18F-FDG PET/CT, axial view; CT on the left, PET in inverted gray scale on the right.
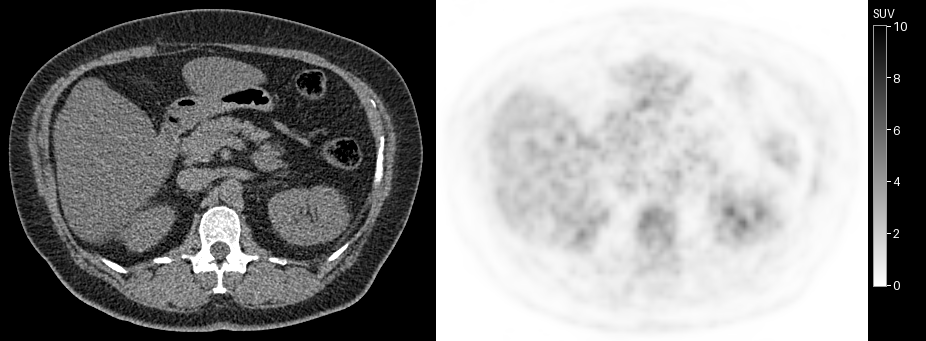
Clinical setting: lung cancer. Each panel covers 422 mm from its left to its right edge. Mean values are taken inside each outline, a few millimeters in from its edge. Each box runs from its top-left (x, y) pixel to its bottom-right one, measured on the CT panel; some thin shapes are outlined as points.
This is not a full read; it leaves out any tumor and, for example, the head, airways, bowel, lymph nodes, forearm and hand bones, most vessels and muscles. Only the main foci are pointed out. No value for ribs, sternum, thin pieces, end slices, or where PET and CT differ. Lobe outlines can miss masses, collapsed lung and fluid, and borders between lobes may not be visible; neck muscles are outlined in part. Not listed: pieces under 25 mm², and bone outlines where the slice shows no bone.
Abdominal level.
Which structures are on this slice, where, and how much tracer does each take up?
Left kidney, (269, 185) to (348, 245), mean SUV 2.6, above the liver. Right kidney, (118, 204) to (175, 251), mean SUV 2.6, above the liver. Liver (53, 78) to (171, 243) and (182, 56) to (264, 94): mean SUV 1.9. Pancreas, (181, 116) to (268, 161) and (261, 144) to (269, 151), mean SUV 1.9, similar to the liver. Stomach with its contents (169, 85) to (272, 123): mean SUV 1.9; in or next to it: SUV up to 4.3 here. Aorta, (219, 178) to (243, 201), mean SUV 1.8, similar to the liver. IVC (176, 167) to (211, 191): mean SUV 1.9, similar to the liver. The portal or splenic vein is at (218, 135) to (243, 149). Left paraspinal muscles (230, 261) to (314, 305): mean SUV 0.7. Right paraspinal muscles (128, 266) to (211, 308): mean SUV 0.8. The left psoas muscle is at (245, 232) to (251, 243). Right psoas muscle at (187, 225) to (197, 246). Vertebrae (parts of two levels), outline (222, 205) (237, 215) (240, 227) (238, 248) (245, 255) (257, 258) (247, 261) (244, 271) (239, 271) (227, 258) (232, 251) (229, 244) (216, 240) (208, 249) (214, 258) (205, 261) (196, 272) (193, 262) (182, 256) (201, 251) (199, 229) (202, 216) (213, 207) and (202, 264) to (215, 269) and (222, 264) to (235, 269) and (215, 281) to (224, 292), mean SUV 3.1. The right ribs are at (153, 258) to (169, 261) and (102, 259) to (124, 272). Left ribs: (376, 141) to (383, 180) and (330, 242) to (348, 260) and (270, 258) to (286, 263).
Increased uptake in or close to the left kidney lies at (289, 207) to (298, 216), (302, 218) to (311, 228) and (320, 212) to (325, 217); brightest of these: SUV up to 5.3 here.